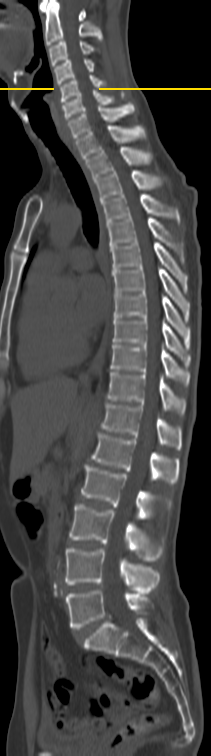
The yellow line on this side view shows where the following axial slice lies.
The slice is at C5.
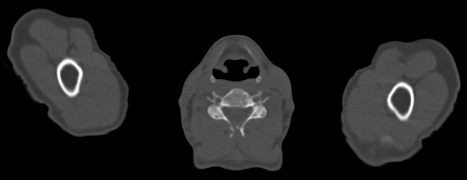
Transverse CT slice, bone window.
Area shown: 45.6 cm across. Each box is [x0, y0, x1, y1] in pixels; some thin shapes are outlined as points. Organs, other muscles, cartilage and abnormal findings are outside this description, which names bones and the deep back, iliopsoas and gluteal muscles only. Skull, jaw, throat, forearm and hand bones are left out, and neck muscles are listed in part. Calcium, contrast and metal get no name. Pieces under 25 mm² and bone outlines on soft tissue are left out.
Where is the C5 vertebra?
Outline 233,88 240,88 252,96 261,91 252,98 253,102 267,98 261,104 266,114 245,121 243,135 236,127 252,114 252,106 222,106 221,112 229,123 208,114 208,107 221,101 218,97 215,103 208,100 213,97 213,91 224,96.
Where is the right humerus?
At [56, 56, 82, 98].
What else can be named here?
Left humerus: [387, 80, 413, 122]
Left scapula: [383, 137, 392, 143]